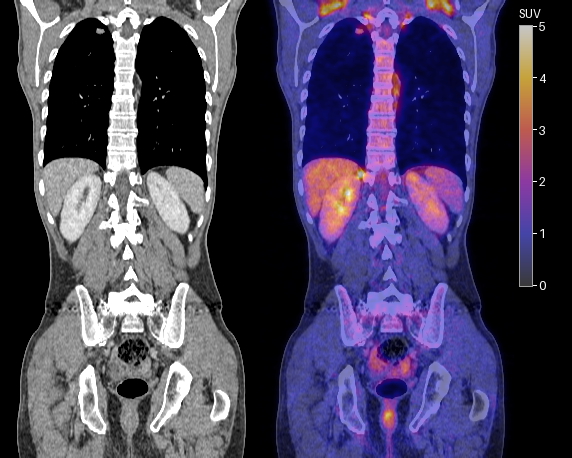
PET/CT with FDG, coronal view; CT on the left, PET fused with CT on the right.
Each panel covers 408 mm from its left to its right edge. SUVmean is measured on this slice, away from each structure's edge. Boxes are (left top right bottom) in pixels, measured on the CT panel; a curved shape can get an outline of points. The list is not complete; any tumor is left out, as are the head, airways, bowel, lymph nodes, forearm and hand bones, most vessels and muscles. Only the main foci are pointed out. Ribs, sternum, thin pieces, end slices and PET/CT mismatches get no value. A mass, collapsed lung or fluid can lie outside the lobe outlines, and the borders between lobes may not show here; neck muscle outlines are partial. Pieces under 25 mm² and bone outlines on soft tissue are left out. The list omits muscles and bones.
The plane lies in the back part of the trunk.
Structures:
- Left kidney: (146 171 189 232); SUVmean 2.5
- Right kidney: (59 175 100 241); SUVmean 2.9
- Liver: (43 158 97 215); SUVmean 2.9
- Left lower lobe: (136 56 206 183); SUVmean 0.7
- Right lower lobe: (43 66 113 168); SUVmean 0.7
- Left upper lobe: (137 17 203 80); SUVmean 0.6
- Right upper lobe: (51 19 113 80); SUVmean 0.7
- Spleen: (166 167 203 213); SUVmean 2.0
Increased uptake in or close to the right kidney lies at (78 205 83 211), (84 190 90 196) and (98 171 103 177); highest among them: peak above SUV 5, the top of the scale.
Focal uptake in the lower neck, left of the midline, at (168 0 176 7): peak above SUV 5, the top of the scale. A focus of increased uptake lies in the lower neck, left of the midline, at (182 0 190 12); peak above SUV 5, the top of the scale. There is a focus of increased uptake in the lower neck, right of the midline (peak above SUV 5, the top of the scale), at (62 2 83 14).